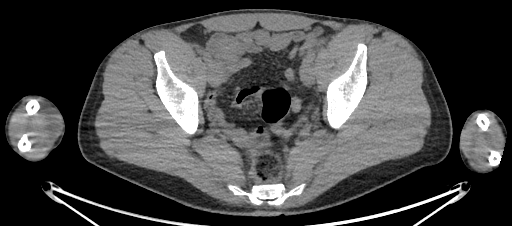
Transverse CT slice, soft-tissue window.
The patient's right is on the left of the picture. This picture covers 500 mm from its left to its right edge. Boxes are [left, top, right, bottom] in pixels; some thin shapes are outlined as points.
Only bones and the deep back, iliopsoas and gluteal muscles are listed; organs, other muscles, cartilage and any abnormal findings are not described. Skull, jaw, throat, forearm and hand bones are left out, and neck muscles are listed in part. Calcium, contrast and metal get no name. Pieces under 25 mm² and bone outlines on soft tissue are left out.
Pelvic level.
The left ilium is at [327, 44, 366, 127]. Right ilium: [154, 52, 198, 133]. Sacrum: [229, 184, 303, 204]. The left gluteus maximus is at outline 423,111 424,130 415,148 357,169 320,194 308,192 321,168 344,144. The right gluteus maximus is at outline 104,123 135,130 184,149 215,175 228,196 223,199 214,197 181,176 114,155 103,144 101,131. Left gluteus medius: [352, 43, 423, 132]. Right gluteus medius at [102, 55, 150, 129]. The left gluteus minimus is at [358, 46, 384, 114]. Right gluteus minimus at outline 138,51 148,56 151,87 172,123 151,112 137,90 134,56. Left iliopsoas: [314, 26, 365, 82]. Right iliopsoas: [149, 34, 204, 90].